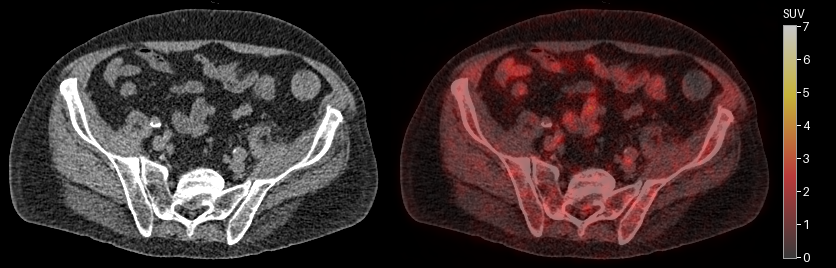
18F-FDG PET/CT, axial view; left: CT; right: fused PET/CT.
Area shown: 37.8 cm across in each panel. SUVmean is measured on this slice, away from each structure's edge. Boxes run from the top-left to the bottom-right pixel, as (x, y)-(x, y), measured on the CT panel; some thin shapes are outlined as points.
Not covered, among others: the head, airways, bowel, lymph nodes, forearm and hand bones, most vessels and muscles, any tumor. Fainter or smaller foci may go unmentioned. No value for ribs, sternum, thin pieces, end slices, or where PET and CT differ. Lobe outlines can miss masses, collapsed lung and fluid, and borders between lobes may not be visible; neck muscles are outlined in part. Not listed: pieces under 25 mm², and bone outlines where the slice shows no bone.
Pelvis.
[{"structure": "left iliac artery", "location": "(233, 148)-(246, 158)"}, {"structure": "right iliac artery", "location": "(150, 117)-(160, 127)"}, {"structure": "left iliac vein", "location": "(230, 157)-(245, 172)"}, {"structure": "right iliac vein", "location": "(152, 136)-(165, 150)"}, {"structure": "left deep back muscles", "location": "(197, 223)-(223, 242)", "uptake": "SUVmean 0.9"}, {"structure": "right deep back muscles", "location": "(155, 222)-(183, 239)", "uptake": "SUVmean 0.9"}, {"structure": "left gluteus maximus", "location": "(250, 203)-(299, 238)", "uptake": "SUVmean 0.5"}, {"structure": "right gluteus maximus", "location": "(61, 185)-(131, 235)", "uptake": "SUVmean 0.6"}, {"structure": "left gluteus medius", "location": "outline (340, 139) (345, 142) (346, 156) (337, 178) (276, 208) (266, 212) (261, 210) (273, 189) (290, 177) (322, 165)", "uptake": "SUVmean 0.7"}, {"structure": "right gluteus medius", "location": "(49, 117)-(122, 196)", "uptake": "SUVmean 0.9"}, {"structure": "right gluteus minimus", "location": "outline (61, 103) (65, 105) (72, 127) (91, 148) (78, 144) (69, 135) (64, 125)"}, {"structure": "left iliopsoas", "location": "(249, 120)-(320, 176)", "uptake": "SUVmean 1.0"}, {"structure": "right iliopsoas", "location": "(83, 99)-(149, 155)", "uptake": "SUVmean 0.8"}, {"structure": "left ilium", "location": "outline (327, 105) (336, 108) (342, 118) (325, 153) (311, 164) (294, 168) (278, 179) (260, 200) (243, 235) (229, 244) (227, 226) (246, 199) (253, 182) (277, 176) (309, 153) (326, 115)", "uptake": "SUVmean 1.6"}, {"structure": "right ilium", "location": "outline (69, 77) (75, 77) (86, 122) (95, 139) (120, 156) (139, 159) (140, 182) (151, 206) (151, 232) (148, 236) (140, 232) (133, 218) (123, 183) (109, 157) (73, 127) (69, 106) (60, 90) (61, 83)", "uptake": "SUVmean 1.4"}, {"structure": "sacrum", "location": "(141, 160)-(249, 235)", "uptake": "SUVmean 1.3"}]